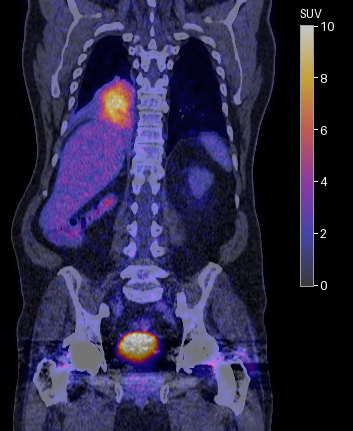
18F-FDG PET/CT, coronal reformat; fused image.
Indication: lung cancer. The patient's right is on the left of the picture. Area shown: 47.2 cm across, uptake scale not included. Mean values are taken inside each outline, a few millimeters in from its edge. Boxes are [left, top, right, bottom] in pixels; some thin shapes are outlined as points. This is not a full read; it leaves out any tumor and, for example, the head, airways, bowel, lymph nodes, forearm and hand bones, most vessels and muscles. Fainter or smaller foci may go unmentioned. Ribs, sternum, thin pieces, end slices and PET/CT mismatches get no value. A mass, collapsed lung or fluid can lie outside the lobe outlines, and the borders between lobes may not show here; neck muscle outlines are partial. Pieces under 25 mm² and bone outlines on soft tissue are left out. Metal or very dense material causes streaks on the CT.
The plane lies in the back part of the trunk.
Structures:
Left kidney: [188, 167, 212, 198]
Liver: [38, 120, 124, 228]
Left lower lobe: [166, 52, 226, 153]
Right lower lobe: outline 115,66 129,66 125,70 128,71 127,76 130,81 126,80 124,76 120,78 119,73 116,72 110,80 103,81 92,92 91,98 78,108 79,92 85,78 86,69 89,67 94,67 95,69 96,67 97,69 98,67
Left upper lobe: [180, 37, 207, 57]
Right upper lobe: [86, 36, 128, 68]; SUVmean 0.5
Spleen: [200, 135, 231, 171]
Left iliac vein: [161, 304, 168, 312]
Left deep back muscles: [155, 2, 174, 46]; SUVmean 0.9
Right deep back muscles: [129, 4, 149, 46]; SUVmean 1.0
Left gluteus medius: [211, 274, 246, 340]; SUVmean 0.8
Right gluteus medius: [37, 279, 65, 342]; SUVmean 0.8
Left gluteus minimus: [205, 317, 221, 336]; SUVmean 1.0
Right gluteus minimus: [62, 304, 75, 338]; SUVmean 0.7
Left iliopsoas: [187, 283, 197, 303]
Left psoas: [167, 216, 175, 233]
Right iliopsoas: [80, 283, 103, 314]; SUVmean 0.8
Right psoas: [113, 193, 126, 250]
Left hip bone: [176, 262, 221, 372]; SUVmean 0.8
Left inferior pubic (ischiopubic) ramus: [159, 384, 168, 402]; SUVmean 0.9
Right hip bone: [57, 266, 105, 372]; SUVmean 0.8
Right inferior pubic (ischiopubic) ramus: [115, 382, 121, 402]
Sacrum: [123, 287, 161, 303] and [177, 294, 181, 306]; SUVmean 1.8
Left femur: [194, 349, 249, 415]; SUVmean 0.9
Right femur: [33, 343, 102, 406]; SUVmean 0.5
Left scapula: outline 236,0 245,0 245,1 242,1 240,5 237,7 237,12 235,15 235,18 232,21 230,26 232,30 232,35 234,39 234,46 235,50 237,52 237,57 241,71 241,83 240,84 239,102 238,104 236,104 234,100 234,96 238,91 240,83 240,71 238,62 235,59 235,52 233,48 233,43 230,35 230,32 227,26 222,21 205,20 205,17 209,17 210,19 225,19 228,13 230,12 232,7 235,5; SUVmean 0.8
Right scapula: outline 67,0 74,0 79,13 81,11 89,11 90,13 99,11 102,16 79,18 70,30 67,44 62,54 61,66 56,75 58,95 53,96 51,93 52,75 60,63 62,49 73,21; SUVmean 0.8
Vertebrae (parts of 17 levels): [147, 0, 154, 6] and [150, 13, 152, 21] and [150, 28, 153, 36] and [133, 36, 137, 42] and [148, 39, 156, 48] and [135, 45, 171, 63] and [157, 60, 165, 70] and [141, 62, 149, 70] and [140, 79, 163, 93] and [138, 96, 163, 108] and [138, 111, 161, 126] and [135, 127, 163, 143] and [133, 142, 161, 160] and [131, 161, 161, 179] and [131, 180, 143, 194] and [150, 182, 158, 194] and [131, 202, 136, 213] and [151, 204, 157, 213] and [127, 221, 135, 233] and [151, 221, 161, 235] and [124, 242, 134, 254] and [150, 242, 163, 256] and [120, 266, 166, 282]; SUVmean 1.8
Right ribs: [94, 22, 122, 35] and [123, 34, 131, 40] and [84, 39, 91, 50] and [129, 47, 133, 53] and [78, 54, 85, 65] and [133, 60, 138, 68] and [73, 69, 81, 78] and [136, 73, 142, 85] and [70, 82, 76, 93] and [137, 90, 139, 96] and [68, 97, 73, 108] and [61, 120, 66, 134] and [51, 154, 56, 166] and [42, 191, 46, 196]
Left ribs: [183, 24, 201, 31] and [175, 32, 186, 40] and [202, 37, 214, 48] and [172, 47, 178, 53] and [213, 52, 220, 63] and [166, 60, 172, 68] and [217, 67, 224, 80] and [162, 75, 167, 85] and [220, 84, 226, 95] and [164, 90, 165, 95] and [223, 103, 226, 115] and [227, 126, 231, 140] and [233, 156, 236, 170] and [161, 171, 163, 175] and [235, 195, 238, 207]
Increased uptake in the chest, right of the midline covers [99, 81, 132, 128] (peak SUV 9.9 in this picture).
There is increased uptake at [117, 332, 158, 363] and [104, 199, 112, 205] (brightest of these: peak above SUV 10, the top of the scale).